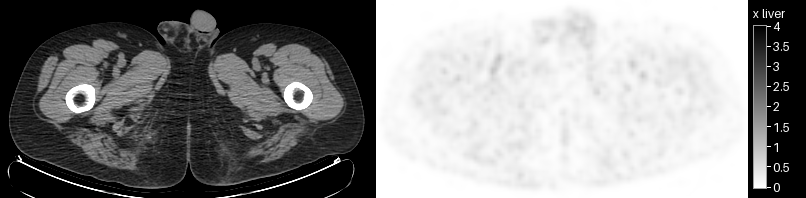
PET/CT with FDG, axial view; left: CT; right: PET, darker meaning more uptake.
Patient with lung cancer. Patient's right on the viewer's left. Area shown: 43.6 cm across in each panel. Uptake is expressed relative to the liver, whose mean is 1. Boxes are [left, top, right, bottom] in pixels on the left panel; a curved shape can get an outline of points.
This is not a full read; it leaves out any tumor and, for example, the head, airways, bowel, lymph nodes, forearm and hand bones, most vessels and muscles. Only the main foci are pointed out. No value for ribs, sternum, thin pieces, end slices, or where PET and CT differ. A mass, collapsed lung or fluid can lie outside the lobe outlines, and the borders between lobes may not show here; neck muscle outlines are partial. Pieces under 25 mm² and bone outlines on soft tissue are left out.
Upper thighs.
| Structure | Location | Uptake |
|---|---|---|
| left gluteus maximus | [259, 123, 307, 158] | about 0.2 x liver |
| right gluteus maximus | [69, 129, 133, 167] | about 0.3 x liver |
| left femur | [284, 82, 312, 110] | about 0.2 x liver |
| right femur | [65, 84, 95, 112] | about 0.2 x liver |